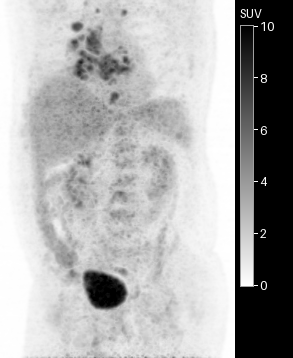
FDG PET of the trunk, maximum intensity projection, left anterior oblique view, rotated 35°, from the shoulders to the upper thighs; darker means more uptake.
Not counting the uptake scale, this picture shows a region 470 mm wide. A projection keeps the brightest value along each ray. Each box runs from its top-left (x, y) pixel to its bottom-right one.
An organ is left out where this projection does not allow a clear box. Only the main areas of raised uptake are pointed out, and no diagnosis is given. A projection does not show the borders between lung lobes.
From top to bottom:
- Liver: (24, 74) to (130, 174); projected value about SUV 3.4
- Spleen: (136, 98) to (195, 151); projected value about SUV 2.7
- Left kidney: (136, 144) to (181, 208); peak SUV 4.8 in this picture
- Right kidney: (57, 147) to (98, 214); peak SUV 6.9 in this picture
- Urinary bladder: (81, 269) to (129, 312); peak above SUV 10, the top of the scale
An area of increased uptake lies in the chest, covering (66, 24) to (134, 85); peak SUV 8.9 in this picture. A focus of increased uptake lies in the lower chest or upper abdomen, near the midline, at (107, 90) to (120, 105); peak SUV 7.3 in this picture. Focal uptake in the lower neck or upper chest, left of the midline, at (120, 8) to (128, 16): peak SUV 6.2 in this picture. A focus of increased uptake lies over the spine, at (111, 189) to (127, 202); peak SUV 6.2 in this picture. There is a focus of increased uptake over the right hip bone (peak SUV 5.3 in this picture), at (68, 269) to (77, 277). There is a focus of increased uptake over the spine (peak SUV 4.8 in this picture), at (117, 127) to (125, 135).
Further areas of uptake project over the abdomen or pelvis at (61, 259) to (73, 267) and (117, 267) to (127, 274); brightest of these: peak SUV 5.3 in this picture.